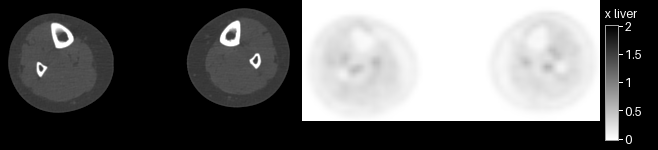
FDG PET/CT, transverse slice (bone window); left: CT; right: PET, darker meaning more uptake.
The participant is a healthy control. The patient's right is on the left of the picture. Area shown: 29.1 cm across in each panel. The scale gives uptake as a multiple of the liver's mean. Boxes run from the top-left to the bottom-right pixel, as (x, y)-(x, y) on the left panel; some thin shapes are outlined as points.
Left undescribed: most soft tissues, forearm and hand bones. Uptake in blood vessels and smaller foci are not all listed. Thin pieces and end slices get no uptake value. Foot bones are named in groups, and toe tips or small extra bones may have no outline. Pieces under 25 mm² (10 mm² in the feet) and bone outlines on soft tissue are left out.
Lower legs.
Left fibula: (249, 53)-(261, 68). Right fibula at (36, 61)-(47, 76). The left tibia is at (219, 20)-(241, 47), mean uptake 0.1 times the liver's. The right tibia is at (50, 22)-(73, 49), mean uptake 0.1 times the liver's.